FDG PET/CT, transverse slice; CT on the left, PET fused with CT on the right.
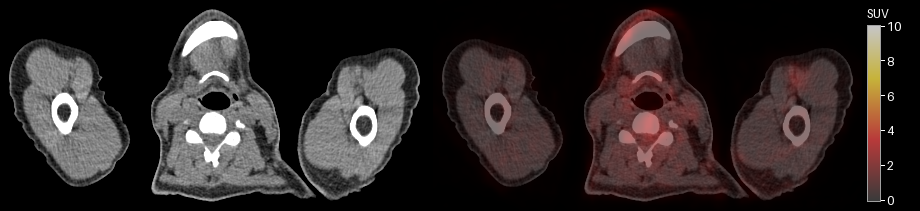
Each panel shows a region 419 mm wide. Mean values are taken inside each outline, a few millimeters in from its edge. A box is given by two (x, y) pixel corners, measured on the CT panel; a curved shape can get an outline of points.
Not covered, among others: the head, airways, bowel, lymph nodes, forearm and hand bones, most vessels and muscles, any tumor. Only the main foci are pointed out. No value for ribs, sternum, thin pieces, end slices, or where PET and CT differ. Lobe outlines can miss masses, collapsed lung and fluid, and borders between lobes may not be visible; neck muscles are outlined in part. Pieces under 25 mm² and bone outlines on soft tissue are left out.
Level of the middle cervical spine.
| Structure | Location | Uptake |
|---|---|---|
| left humerus | (350, 106)-(376, 146) | SUVmean 0.7 |
| right humerus | (52, 93)-(77, 134) | SUVmean 0.6 |
| cervical vertebrae (parts of two levels) | (200, 114)-(225, 132) and (236, 121)-(243, 128) and (186, 130)-(197, 136) and (227, 132)-(238, 142) and (186, 137)-(200, 142) and (224, 138)-(237, 145) and (204, 149)-(218, 166) | SUVmean 2.0 |